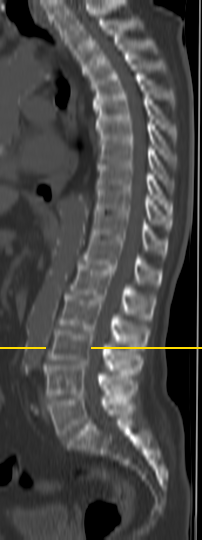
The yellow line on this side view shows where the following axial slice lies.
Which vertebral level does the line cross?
The line runs through the body of L3.
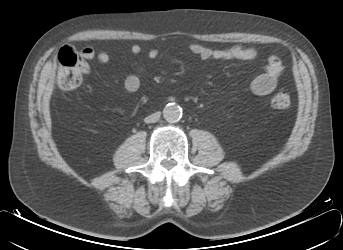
Axial CT, soft-tissue window.
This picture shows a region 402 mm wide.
Cross-sectional areas at the third lumbar vertebra:
Subcutaneous fat: 286 cm²
Skeletal muscle: 166 cm², mean density 8 HU
Visceral fat: 306 cm²